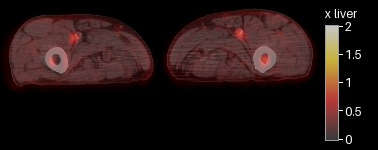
PET/CT with FDG, axial slice; fused image.
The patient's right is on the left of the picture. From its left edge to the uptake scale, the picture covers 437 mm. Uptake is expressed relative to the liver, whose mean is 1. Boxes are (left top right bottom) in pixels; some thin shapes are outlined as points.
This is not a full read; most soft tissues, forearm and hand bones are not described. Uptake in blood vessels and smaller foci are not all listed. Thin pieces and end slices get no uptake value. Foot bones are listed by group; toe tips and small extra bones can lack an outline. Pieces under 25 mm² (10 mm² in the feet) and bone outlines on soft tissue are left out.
The slice passes through the thighs.
| Structure | Location | Uptake |
|---|---|---|
| left femur | (253 45 276 72) | mean uptake 0.3 times the liver's |
| right femur | (45 46 67 73) | mean uptake 0.3 times the liver's |